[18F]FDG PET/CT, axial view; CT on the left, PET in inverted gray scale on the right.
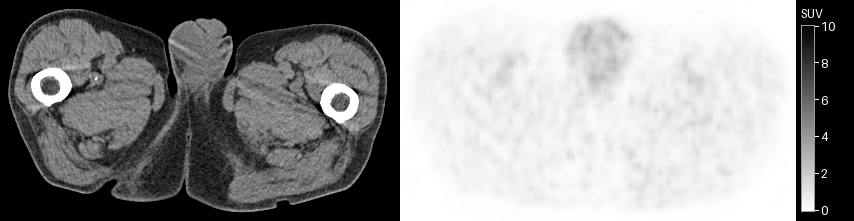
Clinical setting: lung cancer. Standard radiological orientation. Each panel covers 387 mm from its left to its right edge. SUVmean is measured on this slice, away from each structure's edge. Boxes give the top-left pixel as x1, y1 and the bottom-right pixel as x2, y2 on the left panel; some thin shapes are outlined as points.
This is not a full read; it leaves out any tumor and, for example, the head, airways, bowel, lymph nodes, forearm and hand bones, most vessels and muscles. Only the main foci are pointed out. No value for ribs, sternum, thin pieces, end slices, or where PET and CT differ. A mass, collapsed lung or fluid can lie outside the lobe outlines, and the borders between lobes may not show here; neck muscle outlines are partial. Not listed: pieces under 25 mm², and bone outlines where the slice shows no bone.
Upper thighs.
Left gluteus maximus, x1=244 y1=138 x2=347 y2=194, SUVmean 0.6. Right gluteus maximus, x1=41 y1=121 x2=101 y2=177, SUVmean 0.5. The left femur is at x1=320 y1=83 x2=358 y2=122, SUVmean 0.6. Right femur x1=31 y1=68 x2=71 y2=105: SUVmean 0.6.